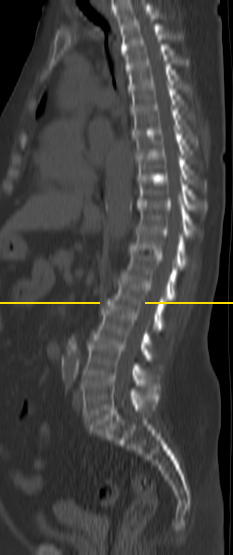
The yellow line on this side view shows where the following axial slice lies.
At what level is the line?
The line crosses the L2 vertebral body.
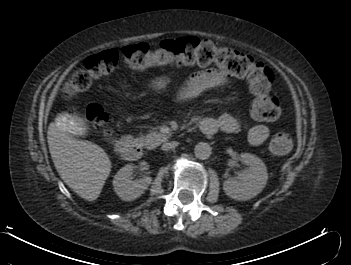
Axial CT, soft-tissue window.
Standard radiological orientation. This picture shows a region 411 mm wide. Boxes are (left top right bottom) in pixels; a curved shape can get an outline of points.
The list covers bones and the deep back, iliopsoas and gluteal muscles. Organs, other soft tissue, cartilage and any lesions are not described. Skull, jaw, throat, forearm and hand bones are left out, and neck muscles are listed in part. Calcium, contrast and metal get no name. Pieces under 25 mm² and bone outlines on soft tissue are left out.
The part of L1 is at (174 219 182 229) and (169 206 176 214) and (190 211 193 219). The L2 vertebra is at (160 162 216 219). The left paraspinal muscles are at (187 214 237 236). Right paraspinal muscles at (124 209 170 231). Left psoas muscle at (208 174 217 201). The right psoas muscle is at (151 169 164 194). Right ribs at (59 182 68 196) and (108 215 118 218).